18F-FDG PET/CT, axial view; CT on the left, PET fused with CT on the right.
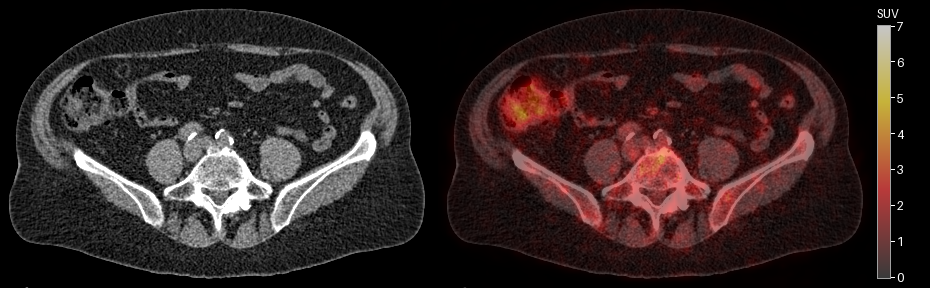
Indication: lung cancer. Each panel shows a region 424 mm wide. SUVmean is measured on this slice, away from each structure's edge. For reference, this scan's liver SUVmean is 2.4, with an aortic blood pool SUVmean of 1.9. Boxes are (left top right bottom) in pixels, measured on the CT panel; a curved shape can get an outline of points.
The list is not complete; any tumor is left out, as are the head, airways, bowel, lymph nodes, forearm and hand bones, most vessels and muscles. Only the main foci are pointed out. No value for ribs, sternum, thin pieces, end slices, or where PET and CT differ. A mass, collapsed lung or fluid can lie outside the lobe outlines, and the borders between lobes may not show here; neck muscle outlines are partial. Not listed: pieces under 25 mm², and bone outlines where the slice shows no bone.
Pelvis.
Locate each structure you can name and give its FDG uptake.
Anatomy and uptake:
Left common iliac artery: (216 129 233 145)
Right iliac artery: (179 123 201 142); SUVmean about 1.6, below the liver
Left common iliac vein: (197 137 224 148)
Right common iliac vein: (183 142 199 162); SUVmean about 1.8, below the liver
Left deep back muscles: (226 215 268 247); SUVmean about 0.9
Right deep back muscles: (168 209 213 245); SUVmean about 0.9
Left gluteus medius: (296 162 365 218); SUVmean about 0.8
Right gluteus medius: (86 174 138 214); SUVmean about 0.7
Left psoas: (259 138 298 177); SUVmean about 0.9
Right psoas: (148 140 182 181); SUVmean about 1.0
Left ilium: outline 365,129 375,137 372,156 328,174 301,198 288,224 274,230 271,214 280,191 289,183 307,177 347,154; SUVmean about 1.7
Right ilium: outline 74,149 81,149 95,162 155,195 164,217 161,225 146,222 134,198 113,181 77,165; SUVmean about 1.4
Vertebra: (165 149 270 228); SUVmean about 2.1
There is increased uptake outside the named organs at (81 111 86 116) (peak SUV 4.2 in this picture).